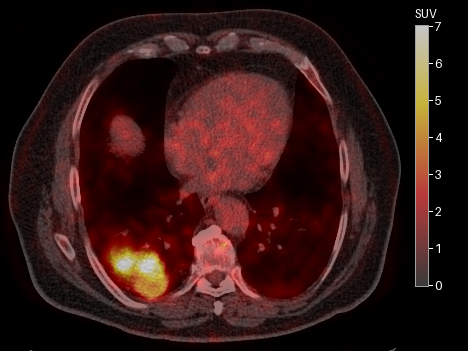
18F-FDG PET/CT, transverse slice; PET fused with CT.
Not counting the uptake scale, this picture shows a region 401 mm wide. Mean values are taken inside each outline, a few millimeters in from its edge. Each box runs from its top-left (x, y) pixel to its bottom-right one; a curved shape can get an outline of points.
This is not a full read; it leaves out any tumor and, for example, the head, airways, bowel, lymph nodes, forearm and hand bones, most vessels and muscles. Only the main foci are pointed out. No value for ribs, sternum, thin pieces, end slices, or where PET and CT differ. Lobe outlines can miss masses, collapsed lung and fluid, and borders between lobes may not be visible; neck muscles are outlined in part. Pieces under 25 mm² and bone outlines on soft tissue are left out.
Lower chest and upper abdomen.
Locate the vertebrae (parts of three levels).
At (195, 232) to (233, 259) and (200, 266) to (216, 272) and (222, 278) to (232, 285) and (199, 280) to (207, 283) and (196, 284) to (235, 295) and (214, 301) to (221, 314).
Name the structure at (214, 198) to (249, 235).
Aorta, mean SUV 1.8.
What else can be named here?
Right paraspinal muscles: (162, 296) to (212, 317); mean SUV 0.7
Upper lobe of the left lung: (267, 75) to (338, 188); mean SUV 0.6
Left atrium: (190, 156) to (252, 192); mean SUV 1.7
Lower lobe of the left lung: (237, 175) to (341, 297); mean SUV 0.9
Right scapula: (57, 235) to (73, 258)
Lower lobe of the right lung: (83, 167) to (203, 263) and (154, 239) to (164, 253) and (169, 280) to (179, 289); mean SUV 0.7
Right atrium: (162, 121) to (209, 174); mean SUV 1.6
Heart muscle: outline (260, 76) (273, 79) (286, 90) (289, 125) (286, 145) (278, 162) (269, 174) (254, 180) (251, 176) (273, 149) (279, 112) (276, 89) (269, 85) (257, 88) (247, 98) (235, 131) (216, 148) (214, 139) (227, 120) (237, 95); mean SUV 1.5
Left paraspinal muscles: (224, 295) to (269, 319); mean SUV 0.8
Right ribs: outline (92, 81) (97, 85) (89, 98) (79, 130) (76, 133) (78, 110) and (71, 167) to (80, 207) and outline (87, 247) (91, 249) (112, 283) (124, 295) (146, 306) (127, 304) (115, 295) (97, 273)
Sternum: (202, 47) to (208, 52)
Right ventricle: (180, 72) to (259, 142); mean SUV 1.4
Middle lobe of the right lung: (80, 58) to (175, 206); mean SUV 0.5
Left ventricle: (216, 86) to (278, 174); mean SUV 1.8
Liver: (114, 118) to (139, 148)
Left ribs: outline (303, 59) (309, 62) (315, 72) (326, 93) (328, 103) (297, 67) and (339, 141) to (347, 182) and (326, 213) to (346, 271) and (233, 267) to (257, 297)
Increased uptake in the chest, right of the midline, next to the lower lobe of the right lung covers (107, 246) to (167, 299) (peak above the display maximum of SUV 7).